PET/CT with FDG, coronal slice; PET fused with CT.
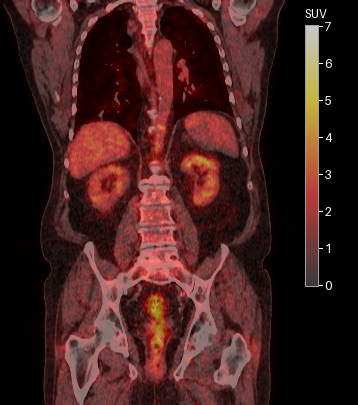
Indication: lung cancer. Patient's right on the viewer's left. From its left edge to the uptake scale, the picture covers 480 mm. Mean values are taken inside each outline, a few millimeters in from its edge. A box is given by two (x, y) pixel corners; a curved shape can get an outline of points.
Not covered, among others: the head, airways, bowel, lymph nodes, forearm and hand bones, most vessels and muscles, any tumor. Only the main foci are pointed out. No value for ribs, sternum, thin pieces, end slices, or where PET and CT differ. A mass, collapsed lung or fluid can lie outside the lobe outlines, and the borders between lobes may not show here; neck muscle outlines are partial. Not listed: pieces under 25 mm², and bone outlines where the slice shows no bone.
The plane lies in the back part of the trunk.
Left adrenal gland at (181, 135)-(189, 141). The right adrenal gland is at (123, 154)-(127, 156). The left kidney is at (180, 156)-(218, 205), SUVmean 3.1, above the liver. Right kidney, (88, 165)-(129, 209), SUVmean 2.6, similar to the liver. Liver, (70, 122)-(129, 177), SUVmean 2.6. Left lower lobe (173, 62)-(231, 121) and (188, 86)-(190, 89): SUVmean 0.7, well below the liver. Right lower lobe, (75, 66)-(140, 138), SUVmean 0.7, well below the liver. The left upper lobe is at (161, 7)-(223, 80), SUVmean 0.6, well below the liver. Right upper lobe (77, 11)-(134, 93): SUVmean 0.5, well below the liver. Spleen, (184, 112)-(238, 156), SUVmean 1.8, below the liver. Aorta, (153, 39)-(172, 147), SUVmean 2.0, below the liver. The pulmonary artery is at (184, 67)-(187, 72). Left gluteus medius (218, 253)-(254, 331): SUVmean 1.1. Right gluteus medius (61, 255)-(89, 338): SUVmean 1.0. The left gluteus minimus is at outline (213, 292) (217, 308) (226, 324) (226, 329) (221, 329) (214, 318) (210, 301), SUVmean 0.8. The right gluteus minimus is at outline (94, 281) (99, 285) (101, 294) (99, 312) (88, 327) (75, 335) (75, 330) (86, 318), SUVmean 1.1. Left psoas, (173, 191)-(196, 258), SUVmean 1.2. The left iliacus is at (198, 259)-(215, 275), SUVmean 1.2. Right psoas (115, 197)-(136, 261): SUVmean 1.2. The right iliopsoas is at (98, 259)-(116, 278), SUVmean 1.0. Left ilium, acetabulum and ischium, outline (221, 244) (228, 247) (228, 254) (224, 263) (212, 277) (210, 288) (207, 292) (207, 306) (209, 307) (215, 331) (213, 335) (207, 337) (207, 344) (202, 350) (198, 351) (188, 362) (181, 378) (175, 380) (173, 373) (182, 359) (186, 337) (196, 312) (194, 300) (190, 297) (194, 288) (194, 277) (207, 279) (213, 273) (220, 258), SUVmean 0.9. Right ilium and acetabulum, outline (86, 242) (92, 242) (97, 267) (104, 277) (114, 279) (120, 274) (122, 291) (118, 300) (118, 314) (126, 337) (127, 357) (124, 357) (119, 351) (112, 350) (111, 343) (114, 337) (110, 330) (95, 325) (102, 306) (102, 291) (100, 281) (84, 252), SUVmean 1.0. Right ischium: (129, 364)-(136, 380). The sacrum is at (121, 259)-(193, 293), SUVmean 2.0. Right clavicle at (87, 0)-(93, 1). The left femur is at (214, 334)-(249, 387) and (201, 332)-(214, 346), SUVmean 0.7. Right femur (65, 326)-(114, 404): SUVmean 0.7. Left humerus, (229, 0)-(255, 14), SUVmean 0.4. Right humerus, (31, 0)-(61, 21), SUVmean 0.6. The left scapula is at (228, 4)-(245, 25) and (212, 0)-(220, 8), SUVmean 0.9. Right scapula at (70, 0)-(76, 10) and (52, 15)-(60, 25). Vertebrae (parts of 13 levels) (136, 0)-(156, 6) and (138, 7)-(156, 20) and (140, 19)-(155, 31) and (143, 30)-(155, 44) and (145, 43)-(151, 48) and (147, 109)-(156, 113) and (149, 114)-(156, 123) and (148, 126)-(154, 130) and (150, 161)-(156, 162) and (145, 167)-(164, 183) and (140, 186)-(169, 203) and (139, 206)-(173, 224) and (138, 227)-(175, 246) and (138, 247)-(177, 261): SUVmean 2.0. The right ribs are at (106, 0)-(132, 10) and (133, 6)-(135, 10) and (88, 17)-(97, 25) and (81, 32)-(85, 38) and (76, 45)-(81, 53) and (74, 60)-(78, 68) and (73, 73)-(77, 81) and (72, 86)-(76, 96) and (72, 105)-(75, 115) and (70, 129)-(72, 138) and (65, 157)-(67, 166) and (64, 191)-(67, 198). Left ribs at (157, 4)-(160, 8) and (192, 9)-(201, 16) and (207, 22)-(212, 29) and (214, 36)-(219, 44) and (219, 49)-(223, 57) and (223, 64)-(226, 70) and (225, 75)-(230, 85) and (229, 92)-(233, 104) and (236, 118)-(240, 128) and (243, 146)-(246, 155) and (247, 182)-(251, 188).
Increased uptake in or close to the left kidney lies at (187, 163)-(189, 166) and (196, 157)-(208, 164); highest among them: peak SUV 4.4 in this picture.
There is increased uptake at (150, 302)-(161, 318), (156, 324)-(162, 333) and (155, 337)-(160, 344) (brightest of these: peak SUV 5.9 in this picture).